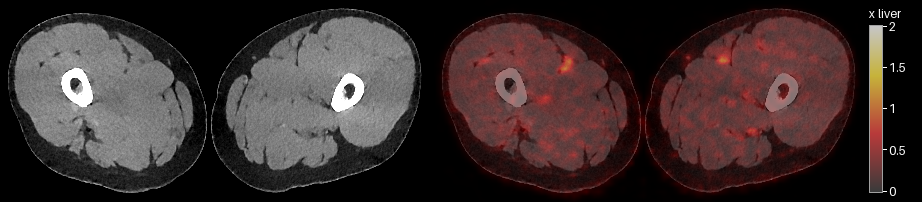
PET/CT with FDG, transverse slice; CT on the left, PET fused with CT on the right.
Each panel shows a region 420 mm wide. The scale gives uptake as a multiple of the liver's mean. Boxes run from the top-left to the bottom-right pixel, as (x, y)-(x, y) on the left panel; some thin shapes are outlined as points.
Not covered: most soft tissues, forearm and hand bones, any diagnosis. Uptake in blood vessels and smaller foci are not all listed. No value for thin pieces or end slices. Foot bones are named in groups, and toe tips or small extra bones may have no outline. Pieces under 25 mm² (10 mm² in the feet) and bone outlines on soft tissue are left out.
Thigh level.
Outlined structures:
- Left femur: (331, 71)-(364, 111); about 0.2 x liver
- Right femur: (61, 66)-(92, 105); about 0.2 x liver